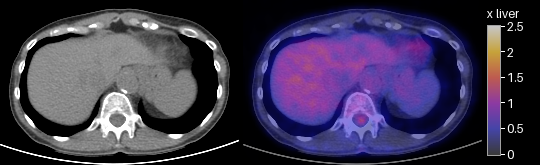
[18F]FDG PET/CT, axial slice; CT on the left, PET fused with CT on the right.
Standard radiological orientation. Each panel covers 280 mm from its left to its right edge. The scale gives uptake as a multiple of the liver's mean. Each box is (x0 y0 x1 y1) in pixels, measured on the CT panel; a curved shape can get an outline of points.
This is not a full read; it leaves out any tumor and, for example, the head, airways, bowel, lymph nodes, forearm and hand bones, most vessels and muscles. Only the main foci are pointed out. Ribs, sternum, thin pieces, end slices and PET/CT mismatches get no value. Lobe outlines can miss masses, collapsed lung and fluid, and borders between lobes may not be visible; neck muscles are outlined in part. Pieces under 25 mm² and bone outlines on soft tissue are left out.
Lower chest and upper abdomen.
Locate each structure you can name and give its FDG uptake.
Outlined structures:
Liver: (27 33 159 123); here 1.0 times the whole liver's mean
Left lower lobe: outline 195,39 204,43 211,51 217,78 213,106 195,127 186,132 165,132 148,126 139,114 139,103 144,113 155,119 177,119 195,104 198,82 192,68 195,57 189,47 189,43; mean uptake 0.2 times the liver's
Right lower lobe: outline 45,38 51,41 38,46 32,52 26,68 26,97 31,108 43,119 64,127 85,123 93,110 98,108 86,127 67,136 42,131 26,113 20,101 20,79 28,52
Right middle lobe: (49 33 76 40)
Spleen: (155 71 194 114); mean uptake 0.6 times the liver's
Stomach: (136 65 169 101); mean uptake 0.7 times the liver's
Aorta: (116 74 138 92); mean uptake 0.8 times the liver's
Inferior vena cava: (95 77 103 85)
Left deep back muscles: (123 130 167 149); mean uptake 0.3 times the liver's
Right deep back muscles: (71 132 114 149); mean uptake 0.3 times the liver's
Vertebra: (100 93 134 137); mean uptake 0.8 times the liver's
Right ribs: (27 39 35 49) and (19 61 24 72) and (15 87 18 98) and (25 114 33 126) and (87 119 99 130) and (54 136 67 140)
Left ribs: (206 41 215 49) and (214 61 219 71) and (217 85 221 97) and (201 112 211 125) and (135 115 143 125) and (169 134 181 137)